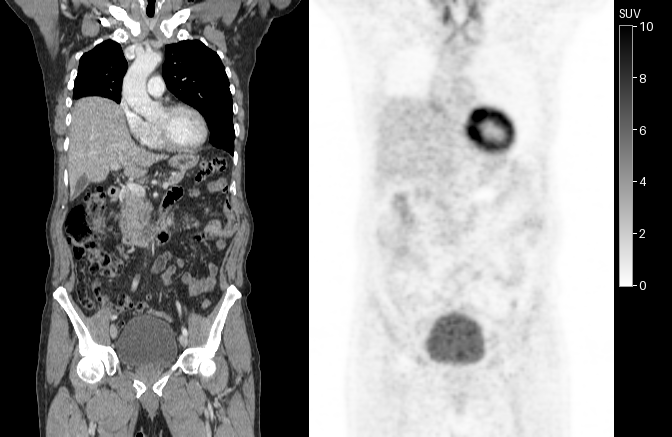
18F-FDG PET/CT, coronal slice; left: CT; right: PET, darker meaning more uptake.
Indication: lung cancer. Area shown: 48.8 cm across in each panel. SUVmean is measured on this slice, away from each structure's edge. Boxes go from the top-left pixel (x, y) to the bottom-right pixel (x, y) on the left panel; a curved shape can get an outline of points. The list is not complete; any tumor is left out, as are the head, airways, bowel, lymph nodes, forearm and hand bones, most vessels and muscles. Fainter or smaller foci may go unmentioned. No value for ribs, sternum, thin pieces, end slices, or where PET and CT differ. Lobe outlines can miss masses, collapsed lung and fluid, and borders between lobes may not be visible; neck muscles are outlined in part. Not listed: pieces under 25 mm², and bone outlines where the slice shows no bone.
The plane lies in the middle of the trunk.
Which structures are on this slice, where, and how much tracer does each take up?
Outlined structures:
- Urinary bladder: (116, 321) to (176, 365); peak SUV 7.2 in this picture
- Gallbladder: (73, 176) to (89, 196); SUVmean about 1.1, below the liver
- Liver: (68, 98) to (165, 194); SUVmean about 2.1
- Left lower lobe: (213, 139) to (233, 155)
- Right middle lobe: (106, 96) to (119, 102) and (72, 90) to (78, 98)
- Left upper lobe: (163, 39) to (234, 143); SUVmean about 0.4, well below the liver
- Right upper lobe: (73, 39) to (126, 98); SUVmean about 0.4, well below the liver
- Pancreas: (119, 188) to (147, 232) and (167, 171) to (184, 185); SUVmean about 1.7, below the liver
- Stomach: (168, 154) to (198, 170); SUVmean about 2.1, similar to the liver
- Left thyroid lobe: (148, 19) to (155, 29)
- Right thyroid lobe: (145, 19) to (147, 25)
- Myocardium: outline (171, 103) (186, 103) (190, 105) (202, 114) (207, 124) (208, 134) (205, 142) (192, 151) (167, 149) (158, 140) (154, 126) (161, 126) (168, 140) (180, 146) (190, 146) (198, 143) (202, 136) (199, 118) (187, 110) (176, 110) (175, 112) (167, 113) (164, 107); SUVmean about 6.1, well above the liver
- Right atrium: (119, 99) to (149, 143); SUVmean about 2.4, similar to the liver
- Left ventricle: (155, 109) to (201, 145); SUVmean about 6.0, well above the liver
- Right ventricle: (145, 126) to (161, 147); SUVmean about 1.9, similar to the liver
- Aorta: (123, 51) to (161, 119); SUVmean about 1.7, below the liver
- Left iliac artery: (175, 300) to (181, 316) and (182, 326) to (186, 335)
- Right common iliac artery: (131, 274) to (138, 290)
- Right iliac artery: (111, 315) to (116, 318)
- Left external iliac vein: (178, 334) to (187, 346)
- Right iliac vein: (109, 324) to (116, 337)
- Portal and splenic vein: (125, 182) to (144, 194) and (110, 163) to (118, 172) and (162, 182) to (168, 188)
- Pulmonary artery: (147, 75) to (163, 95); SUVmean about 1.8, similar to the liver
- Left gluteus medius: (232, 309) to (247, 353); SUVmean about 0.8
- Right gluteus medius: (46, 317) to (61, 367); SUVmean about 0.8
- Left gluteus minimus: (223, 311) to (237, 361); SUVmean about 0.8
- Right gluteus minimus: (60, 308) to (73, 355); SUVmean about 0.8
- Left iliopsoas: (187, 298) to (222, 344) and (207, 369) to (226, 395); SUVmean about 1.1
- Right iliopsoas: (74, 306) to (109, 344) and (76, 386) to (88, 402); SUVmean about 1.1
- Left hip bone: outline (229, 285) (234, 285) (240, 295) (226, 309) (214, 353) (207, 353) (202, 358) (196, 366) (196, 372) (185, 372) (181, 368) (173, 368) (185, 349) (202, 347) (207, 342) (211, 326) (221, 310); SUVmean about 1.4
- Left pubic bone: (153, 377) to (166, 397); SUVmean about 1.3
- Right ilium and acetabulum: outline (59, 285) (64, 287) (71, 307) (88, 330) (92, 340) (98, 345) (107, 345) (112, 349) (118, 362) (113, 374) (108, 374) (104, 363) (101, 365) (101, 362) (97, 359) (84, 357) (79, 352) (79, 339) (72, 321) (67, 311) (54, 297) (54, 291); SUVmean about 1.4
- Right pubic bone: (133, 381) to (144, 397)
- Left clavicle: (161, 9) to (188, 37); SUVmean about 0.9
- Right clavicle: outline (110, 6) (123, 9) (130, 19) (138, 23) (139, 31) (137, 35) (134, 37) (130, 28) (122, 20) (117, 20) (112, 16) (109, 10); SUVmean about 0.8
- Left femur: (199, 358) to (215, 376)
- Right femur: (76, 356) to (103, 383); SUVmean about 0.8
- Right ribs: (111, 30) to (125, 40) and (93, 39) to (100, 44) and (75, 53) to (81, 57) and (70, 69) to (76, 82) and (68, 81) to (72, 89) and (66, 98) to (71, 106) and (66, 114) to (69, 125) and (64, 137) to (67, 149) and (64, 169) to (66, 183)
- Left ribs: (178, 30) to (192, 38) and (200, 38) to (207, 44) and (217, 51) to (223, 57) and (226, 68) to (229, 76) and (229, 84) to (234, 93) and (232, 103) to (236, 113) and (234, 124) to (238, 134) and (234, 152) to (236, 164) and (230, 182) to (234, 192)
Increased uptake in or close to the urinary bladder lies at (117, 313) to (174, 363); peak SUV 7.2 in this picture.
An area of increased uptake lies in the chest, near the midline, next to the right clavicle and the left clavicle, covering (121, 0) to (171, 44); peak SUV 6.8 in this picture. A focus of increased uptake lies in the lower neck, near the midline, at (141, 0) to (147, 3); peak SUV 5.0 in this picture.